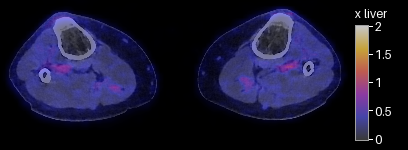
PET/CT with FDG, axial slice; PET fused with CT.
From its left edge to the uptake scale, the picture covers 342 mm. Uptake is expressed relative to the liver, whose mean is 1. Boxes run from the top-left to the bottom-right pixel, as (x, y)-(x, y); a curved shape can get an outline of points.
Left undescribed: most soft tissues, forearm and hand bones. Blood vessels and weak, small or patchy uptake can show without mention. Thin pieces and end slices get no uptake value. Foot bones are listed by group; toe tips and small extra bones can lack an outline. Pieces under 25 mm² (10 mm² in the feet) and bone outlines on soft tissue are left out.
Lower legs.
Left fibula: (304, 59)-(314, 75). Right fibula: (38, 67)-(50, 81). Left tibia (252, 12)-(294, 58): mean uptake 0.1 times the liver's. Right tibia, (52, 16)-(96, 60), mean uptake 0.1 times the liver's.